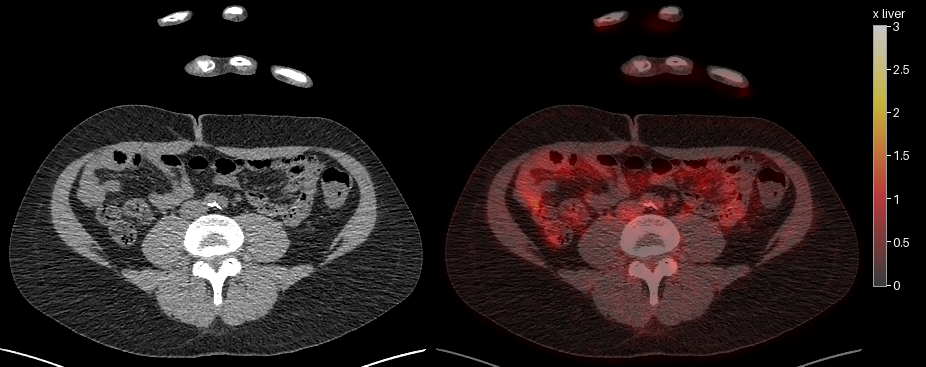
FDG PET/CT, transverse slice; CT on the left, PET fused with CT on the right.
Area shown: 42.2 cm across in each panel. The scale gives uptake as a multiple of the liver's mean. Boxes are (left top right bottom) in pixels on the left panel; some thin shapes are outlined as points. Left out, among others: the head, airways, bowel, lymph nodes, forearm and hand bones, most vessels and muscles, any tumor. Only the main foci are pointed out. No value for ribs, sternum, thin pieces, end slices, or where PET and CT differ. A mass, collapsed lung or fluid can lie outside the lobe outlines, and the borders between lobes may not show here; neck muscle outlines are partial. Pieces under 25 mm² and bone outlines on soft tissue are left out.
Abdomen.
[{"structure": "left common iliac artery", "location": "(217 197 227 208)"}, {"structure": "right common iliac artery", "location": "(205 194 216 207)"}, {"structure": "inferior vena cava", "location": "(181 199 206 217)", "uptake": "mean uptake 0.7 times the liver's"}, {"structure": "left deep back muscles", "location": "(226 271 277 322)", "uptake": "mean uptake 0.3 times the liver's"}, {"structure": "right deep back muscles", "location": "(158 275 211 324)", "uptake": "mean uptake 0.3 times the liver's"}, {"structure": "left psoas", "location": "(240 214 285 259)", "uptake": "mean uptake 0.3 times the liver's"}, {"structure": "right psoas", "location": "(143 215 185 264)", "uptake": "mean uptake 0.3 times the liver's"}, {"structure": "vertebrae (parts of two levels)", "location": "(185 215 242 256) and (228 259 240 270) and outline 225,262 233,265 237,271 225,277 220,286 220,302 215,304 211,280 200,276 198,269 208,265 216,274 and (192 262 202 274)", "uptake": "mean uptake 0.4 times the liver's"}]